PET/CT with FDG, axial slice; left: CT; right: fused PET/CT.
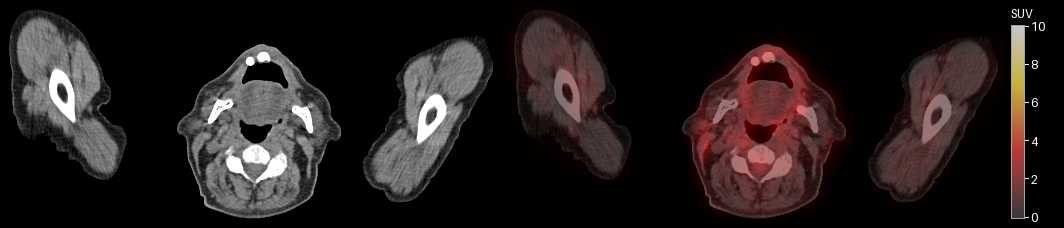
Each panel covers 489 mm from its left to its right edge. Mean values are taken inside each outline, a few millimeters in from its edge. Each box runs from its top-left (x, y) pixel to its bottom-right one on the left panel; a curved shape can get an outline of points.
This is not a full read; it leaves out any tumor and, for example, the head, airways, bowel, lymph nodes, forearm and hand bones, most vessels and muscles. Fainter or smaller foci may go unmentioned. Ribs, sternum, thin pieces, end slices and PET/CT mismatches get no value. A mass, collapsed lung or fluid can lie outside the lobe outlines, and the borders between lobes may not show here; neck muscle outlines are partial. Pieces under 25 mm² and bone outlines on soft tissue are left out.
Level of the middle cervical spine.
On this slice:
- Left humerus: (417, 93) to (446, 143); SUVmean about 0.8
- Right humerus: (49, 67) to (74, 121); SUVmean about 0.8
- Cervical vertebrae (parts of two levels): (242, 145) to (269, 163) and (227, 148) to (232, 153) and (259, 153) to (286, 178) and (227, 154) to (246, 176); SUVmean about 2.1